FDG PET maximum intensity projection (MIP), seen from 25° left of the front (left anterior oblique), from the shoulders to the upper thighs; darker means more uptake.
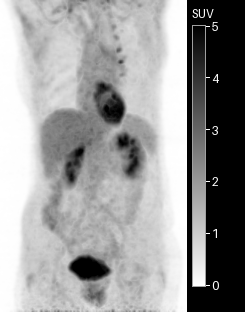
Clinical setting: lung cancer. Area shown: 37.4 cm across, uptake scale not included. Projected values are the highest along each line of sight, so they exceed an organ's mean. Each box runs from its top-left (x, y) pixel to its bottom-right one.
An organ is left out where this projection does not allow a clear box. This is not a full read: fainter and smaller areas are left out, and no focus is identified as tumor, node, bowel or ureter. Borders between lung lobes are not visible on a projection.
From top to bottom:
- Heart: (74, 70) to (126, 125); peak above the display maximum of SUV 5
- Liver: (40, 108) to (114, 182); around SUV 2.5 as projected
- Spleen: (120, 113) to (157, 162); around SUV 1.8 as projected
- Left kidney: (114, 128) to (148, 182); peak above the display maximum of SUV 5
- Right kidney: (58, 143) to (89, 191); peak above the display maximum of SUV 5
Further areas of uptake project over the abdomen or pelvis at (69, 256) to (109, 281); peak above the display maximum of SUV 5.